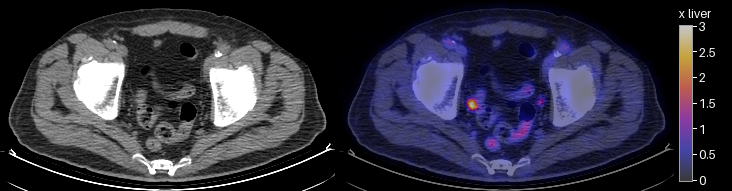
FDG PET/CT, axial slice; left: CT; right: fused PET/CT.
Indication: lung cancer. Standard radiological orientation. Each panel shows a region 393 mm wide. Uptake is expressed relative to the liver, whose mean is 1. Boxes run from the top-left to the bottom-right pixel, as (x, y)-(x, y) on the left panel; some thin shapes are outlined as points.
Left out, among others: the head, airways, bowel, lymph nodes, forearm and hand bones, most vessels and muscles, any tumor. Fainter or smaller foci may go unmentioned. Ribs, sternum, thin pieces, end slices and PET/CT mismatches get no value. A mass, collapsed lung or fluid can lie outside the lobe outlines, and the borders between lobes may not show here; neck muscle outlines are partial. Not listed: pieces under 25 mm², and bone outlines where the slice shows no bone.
The slice passes through the pelvis.
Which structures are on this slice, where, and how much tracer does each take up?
The left external iliac or femoral artery is at (214, 45)-(228, 56). Right external iliac or femoral artery: (106, 40)-(116, 49). The left external iliac or femoral vein is at (204, 55)-(215, 72). The right external iliac or femoral vein is at (116, 45)-(127, 56). The left gluteus maximus is at outline (294, 120) (297, 124) (294, 133) (277, 144) (248, 151) (206, 168) (197, 164) (206, 153) (236, 138), mean uptake 0.3 times the liver's. The right gluteus maximus is at outline (40, 120) (87, 130) (120, 148) (132, 164) (123, 165) (81, 147) (51, 141) (41, 132) (38, 125), mean uptake 0.3 times the liver's. The left gluteus medius is at (265, 73)-(300, 124), mean uptake 0.3 times the liver's. Right gluteus medius, (33, 67)-(63, 122), mean uptake 0.3 times the liver's. The left gluteus minimus is at (248, 68)-(278, 119), mean uptake 0.3 times the liver's. Right gluteus minimus (58, 69)-(88, 113): mean uptake 0.4 times the liver's. Left iliopsoas, (218, 46)-(259, 67), mean uptake 0.2 times the liver's. The right iliopsoas is at (76, 38)-(116, 62), mean uptake 0.3 times the liver's. Left ilium and acetabulum, (210, 67)-(255, 126), mean uptake 0.4 times the liver's. Right ilium and acetabulum (74, 58)-(123, 119): mean uptake 0.4 times the liver's. The sacrum is at (149, 160)-(177, 174) and (180, 158)-(190, 166) and (133, 154)-(146, 162).
Further areas of uptake in the abdomen or pelvis: (129, 101)-(136, 108); peak above 3 times the liver's mean, the top of the scale.